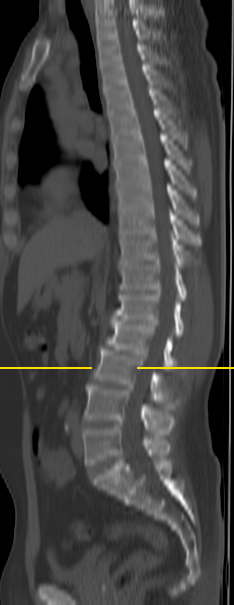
The yellow line on this side view shows where the following axial slice lies.
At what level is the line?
The line runs through the body of L3.
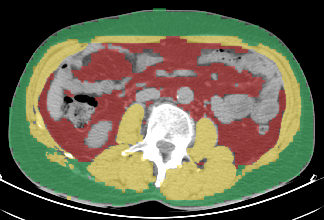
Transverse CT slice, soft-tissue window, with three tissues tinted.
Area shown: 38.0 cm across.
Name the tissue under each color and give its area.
Yellow: skeletal muscle, 161 cm²
Green: subcutaneous fat, 183 cm²
Red: visceral fat, 159 cm²